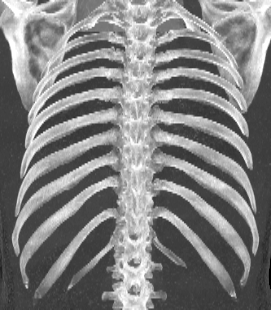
CT, coronal projection of the back half of the rib cage (maximum intensity).
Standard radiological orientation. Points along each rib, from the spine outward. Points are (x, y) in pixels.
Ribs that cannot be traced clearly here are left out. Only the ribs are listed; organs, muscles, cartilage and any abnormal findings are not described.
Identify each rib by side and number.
Right rib 1: (109, 6) (90, 16)
Right rib 2: (111, 18) (70, 33)
Right rib 3: (111, 37) (91, 37) (70, 45)
Right rib 4: (111, 54) (90, 56) (68, 63)
Right rib 5: (109, 72) (88, 73) (66, 81)
Right rib 6: (107, 94) (86, 95) (65, 103)
Right rib 7: (106, 116) (85, 119) (64, 129)
Right rib 8: (106, 138) (85, 145) (65, 156)
Right rib 9: (106, 159) (86, 169) (65, 182)
Right rib 10: (106, 182) (85, 195) (64, 213)
Right rib 11: (105, 215) (83, 233) (62, 262)
Right rib 12: (104, 251) (83, 271)
Left rib 1: (167, 4) (190, 24)
Left rib 2: (168, 15)
Left rib 3: (170, 35) (191, 34) (209, 38)
Left rib 4: (169, 56) (190, 53) (210, 57)
Left rib 5: (167, 74) (188, 72) (208, 77)
Left rib 6: (165, 95) (186, 92) (207, 97)
Left rib 7: (164, 117) (185, 118) (206, 126)
Left rib 8: (164, 138) (185, 143) (206, 154)
Left rib 9: (165, 160) (186, 167) (206, 180)
Left rib 10: (165, 184) (185, 193) (206, 210)
Left rib 11: (164, 213) (184, 229) (204, 252)
Left rib 12: (162, 248) (183, 263)